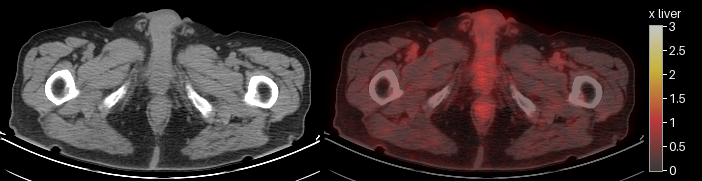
FDG PET/CT, axial slice; CT on the left, PET fused with CT on the right.
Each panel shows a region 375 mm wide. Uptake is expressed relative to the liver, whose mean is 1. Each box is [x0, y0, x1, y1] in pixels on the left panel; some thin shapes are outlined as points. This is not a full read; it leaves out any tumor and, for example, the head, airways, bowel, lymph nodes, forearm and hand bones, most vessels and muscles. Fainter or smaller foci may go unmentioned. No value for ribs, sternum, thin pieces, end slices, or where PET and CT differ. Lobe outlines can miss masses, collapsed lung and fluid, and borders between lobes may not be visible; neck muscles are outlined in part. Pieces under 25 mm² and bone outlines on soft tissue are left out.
The slice passes through the pelvis.
| Structure | Location | Uptake |
|---|---|---|
| left gluteus maximus | [185, 116, 267, 158] | mean uptake 0.3 times the liver's |
| right gluteus maximus | [44, 115, 130, 153] | mean uptake 0.3 times the liver's |
| left inferior pubic (ischiopubic) ramus and ischium | [186, 85, 211, 116] | - |
| right ischium | [104, 86, 125, 107] | - |
| left femur | [244, 75, 277, 108] | mean uptake 0.2 times the liver's |
| right femur | [45, 69, 79, 104] | mean uptake 0.3 times the liver's |